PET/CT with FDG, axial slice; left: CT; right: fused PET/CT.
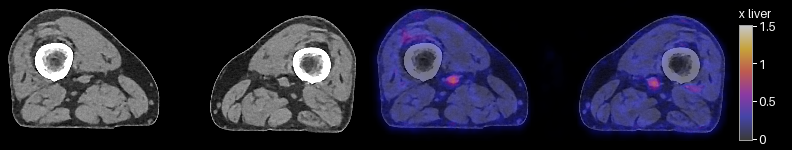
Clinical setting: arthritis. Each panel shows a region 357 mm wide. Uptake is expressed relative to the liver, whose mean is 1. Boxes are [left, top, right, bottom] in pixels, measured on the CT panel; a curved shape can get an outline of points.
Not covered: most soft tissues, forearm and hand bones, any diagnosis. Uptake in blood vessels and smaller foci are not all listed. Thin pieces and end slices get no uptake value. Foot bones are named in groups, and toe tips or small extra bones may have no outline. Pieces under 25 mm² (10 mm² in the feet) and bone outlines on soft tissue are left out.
Thigh level.
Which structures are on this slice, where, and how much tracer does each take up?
| Structure | Location | Uptake |
|---|---|---|
| left femur | [293, 45, 330, 83] | mean uptake 0.1 times the liver's |
| right femur | [35, 41, 72, 80] | mean uptake 0.1 times the liver's |